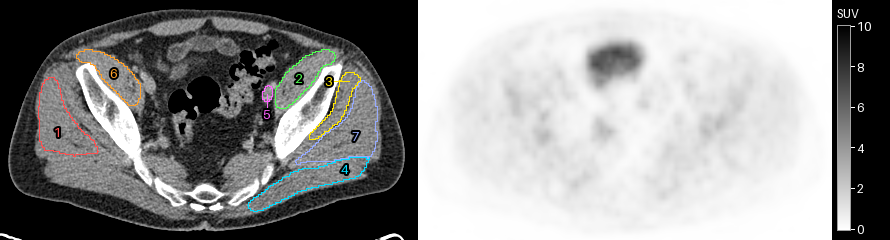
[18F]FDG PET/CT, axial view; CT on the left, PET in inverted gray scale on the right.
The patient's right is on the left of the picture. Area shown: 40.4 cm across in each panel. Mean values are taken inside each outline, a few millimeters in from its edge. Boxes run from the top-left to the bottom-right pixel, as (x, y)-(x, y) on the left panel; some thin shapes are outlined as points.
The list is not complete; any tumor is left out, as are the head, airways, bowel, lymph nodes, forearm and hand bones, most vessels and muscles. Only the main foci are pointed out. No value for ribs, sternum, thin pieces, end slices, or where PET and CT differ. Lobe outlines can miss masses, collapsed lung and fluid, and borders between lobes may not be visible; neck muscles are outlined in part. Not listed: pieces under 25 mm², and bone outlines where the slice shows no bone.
Pelvic level.
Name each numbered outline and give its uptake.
1: right gluteus medius, SUVmean 0.9
2: left iliopsoas, SUVmean 0.9
3: left gluteus minimus, SUVmean 1.0
4: left gluteus maximus, SUVmean 0.7
5: left iliac vein
6: right iliopsoas, SUVmean 1.0
7: left gluteus medius, SUVmean 0.9
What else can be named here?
Left iliac artery: (270, 82)-(277, 88)
Right iliac artery: (139, 69)-(146, 79)
Right iliac vein: (144, 75)-(155, 93)
Right gluteus maximus: outline (44, 151) (89, 160) (138, 180) (157, 192) (166, 202) (166, 211) (148, 210) (121, 196) (58, 181) (45, 167); SUVmean 0.8
Right gluteus minimus: outline (64, 68) (74, 75) (84, 107) (109, 135) (110, 144) (91, 133) (71, 110) (59, 76); SUVmean 1.0
Left ilium: (275, 63)-(341, 158) and (262, 166)-(272, 182); SUVmean 1.7
Right ilium: outline (85, 63) (94, 66) (98, 78) (131, 111) (140, 139) (140, 159) (151, 181) (147, 182) (139, 175) (135, 160) (116, 144) (88, 107) (76, 74) (79, 66); SUVmean 1.7
Sacrum: (185, 185)-(223, 210) and (155, 179)-(186, 205) and (228, 180)-(258, 205); SUVmean 0.6
There is increased uptake at (171, 44)-(222, 83) (peak SUV 7.4 in this picture).